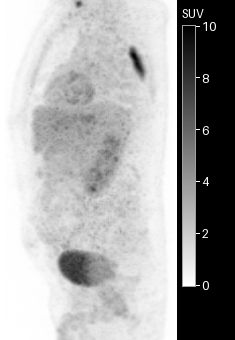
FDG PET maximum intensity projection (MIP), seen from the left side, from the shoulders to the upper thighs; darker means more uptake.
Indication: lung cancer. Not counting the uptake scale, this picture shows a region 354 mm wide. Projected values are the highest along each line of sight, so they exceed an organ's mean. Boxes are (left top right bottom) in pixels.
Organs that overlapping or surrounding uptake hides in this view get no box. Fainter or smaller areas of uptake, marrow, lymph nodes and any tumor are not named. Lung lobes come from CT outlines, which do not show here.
Organs that stand out:
- Heart: (41 62 109 111); peak SUV 5.0 in this picture
- Liver: (28 97 132 190); projected value about SUV 3.2
- Urinary bladder: (57 249 117 289); peak SUV 8.2 in this picture
- Kidney region: (78 128 128 201); peak SUV 6.9 in this picture
Increased uptake at the level of the chest covers (127 45 146 78) (peak above SUV 10, the top of the scale). There is a focus of increased uptake at the level of the lower neck (peak SUV 7.4 in this picture), at (74 0 82 7).